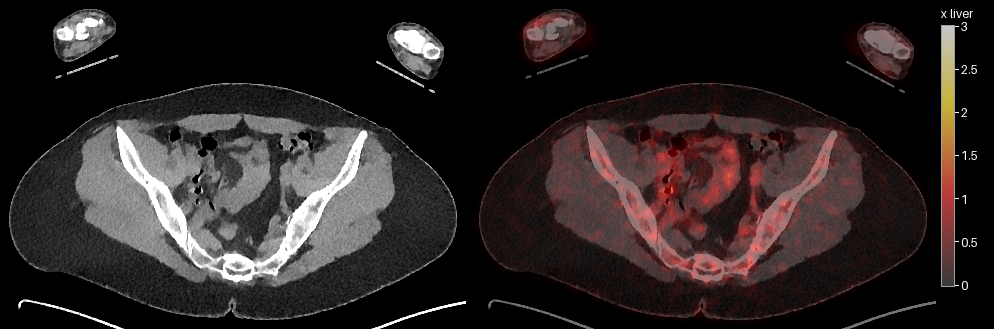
18F-FDG PET/CT, axial slice; left: CT; right: fused PET/CT.
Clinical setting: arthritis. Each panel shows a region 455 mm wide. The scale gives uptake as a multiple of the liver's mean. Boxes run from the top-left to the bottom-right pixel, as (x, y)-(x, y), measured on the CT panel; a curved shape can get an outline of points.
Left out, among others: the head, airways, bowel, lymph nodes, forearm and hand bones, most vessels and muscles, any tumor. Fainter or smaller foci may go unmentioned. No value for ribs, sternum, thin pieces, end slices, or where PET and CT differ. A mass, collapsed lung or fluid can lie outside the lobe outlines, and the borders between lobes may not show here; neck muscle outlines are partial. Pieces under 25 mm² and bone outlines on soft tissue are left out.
Pelvis.
On this slice:
- Left iliac artery: (284, 161)-(292, 168)
- Right iliac artery: (187, 152)-(193, 160)
- Left iliac vein: (281, 169)-(290, 186)
- Right iliac vein: (187, 161)-(196, 172)
- Left gluteus maximus: outline (365, 219) (375, 219) (378, 224) (377, 231) (369, 240) (330, 258) (300, 277) (282, 280) (282, 270) (321, 242) (344, 235); mean uptake 0.2 times the liver's
- Right gluteus maximus: outline (88, 204) (101, 205) (149, 230) (183, 255) (195, 274) (187, 277) (150, 252) (100, 228) (85, 215); mean uptake 0.2 times the liver's
- Left gluteus medius: outline (379, 150) (389, 162) (389, 197) (377, 208) (322, 232) (325, 218) (336, 202) (370, 174) (374, 156); mean uptake 0.2 times the liver's
- Right gluteus medius: outline (91, 141) (98, 142) (106, 168) (152, 210) (158, 221) (156, 226) (153, 228) (116, 206) (90, 200) (80, 192) (77, 175) (85, 145); mean uptake 0.2 times the liver's
- Left gluteus minimus: outline (367, 141) (377, 147) (369, 174) (343, 197) (336, 198) (339, 190) (358, 171) (362, 145); mean uptake 0.2 times the liver's
- Right gluteus minimus: outline (105, 133) (112, 135) (119, 161) (144, 190) (144, 195) (108, 168) (100, 144); mean uptake 0.2 times the liver's
- Left iliopsoas: (290, 133)-(353, 192); mean uptake 0.2 times the liver's
- Right iliopsoas: (127, 127)-(184, 183); mean uptake 0.2 times the liver's
- Left ilium: outline (361, 131) (367, 131) (367, 137) (359, 152) (356, 174) (327, 201) (313, 231) (294, 253) (289, 254) (286, 232) (292, 215) (309, 195) (327, 186) (340, 173); mean uptake 0.5 times the liver's
- Right ilium: outline (117, 126) (127, 135) (142, 165) (167, 187) (181, 212) (187, 232) (185, 248) (162, 225) (145, 187) (123, 165); mean uptake 0.5 times the liver's
- Sacrum: (188, 237)-(287, 282); mean uptake 0.6 times the liver's